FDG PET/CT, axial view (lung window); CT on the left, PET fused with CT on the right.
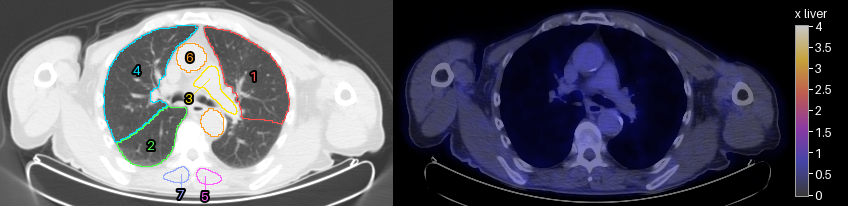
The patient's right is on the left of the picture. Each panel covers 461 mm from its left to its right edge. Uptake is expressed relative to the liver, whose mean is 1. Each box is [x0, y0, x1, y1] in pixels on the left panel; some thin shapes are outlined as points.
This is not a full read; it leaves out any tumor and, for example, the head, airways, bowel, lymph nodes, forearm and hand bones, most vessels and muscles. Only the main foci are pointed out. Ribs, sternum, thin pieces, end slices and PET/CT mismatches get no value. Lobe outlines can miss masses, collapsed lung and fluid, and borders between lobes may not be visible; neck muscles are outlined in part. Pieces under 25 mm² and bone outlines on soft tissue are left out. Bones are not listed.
Thoracic level.
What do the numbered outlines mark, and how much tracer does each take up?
1: upper lobe of the left lung, about 0.2 x liver
2: lower lobe of the right lung, about 0.3 x liver
3: pulmonary artery, about 0.8 x liver
4: upper lobe of the right lung, about 0.2 x liver
5: left paraspinal muscles, about 0.4 x liver
6: aorta, about 0.7 x liver
7: right paraspinal muscles, about 0.5 x liver
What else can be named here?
Lower lobe of the left lung: [212, 115, 281, 168]; about 0.2 x liver